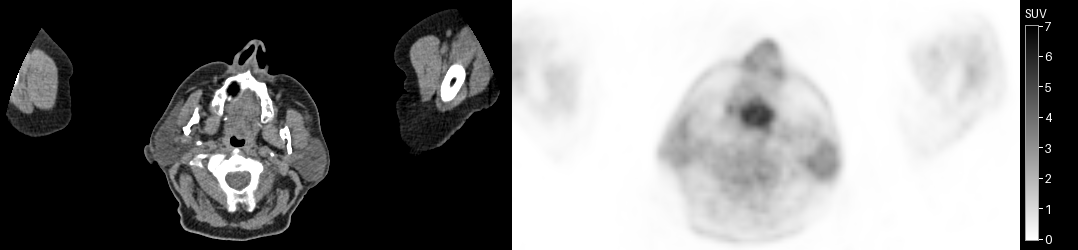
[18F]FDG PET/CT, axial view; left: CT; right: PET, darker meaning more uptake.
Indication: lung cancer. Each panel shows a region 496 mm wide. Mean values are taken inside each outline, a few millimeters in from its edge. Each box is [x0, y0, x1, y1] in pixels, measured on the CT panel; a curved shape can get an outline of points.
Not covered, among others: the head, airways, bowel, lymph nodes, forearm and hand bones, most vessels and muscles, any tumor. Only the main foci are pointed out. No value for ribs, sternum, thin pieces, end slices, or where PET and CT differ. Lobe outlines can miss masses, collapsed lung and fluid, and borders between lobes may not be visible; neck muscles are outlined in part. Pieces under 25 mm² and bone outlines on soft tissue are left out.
Level of the upper cervical spine.
The left humerus is at [440, 65, 464, 102], mean SUV 1.1. Cervical vertebrae (parts of two levels), [208, 154, 223, 171] and [191, 155, 207, 165] and [215, 155, 260, 210], mean SUV 2.2.
A focus of increased uptake lies at the level of the upper neck, left of the midline, in front of the spine, at [228, 100, 261, 128]; SUV up to 5.6 here.